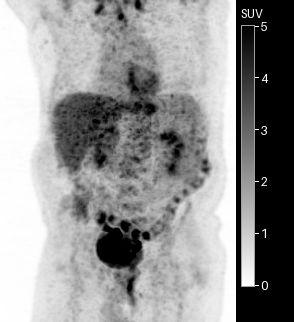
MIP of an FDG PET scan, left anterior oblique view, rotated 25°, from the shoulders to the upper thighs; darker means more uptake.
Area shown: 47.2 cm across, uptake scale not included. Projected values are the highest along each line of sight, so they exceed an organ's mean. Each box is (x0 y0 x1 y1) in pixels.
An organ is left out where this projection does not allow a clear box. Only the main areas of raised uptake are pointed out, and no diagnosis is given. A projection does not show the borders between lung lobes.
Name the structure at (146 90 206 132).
Spleen, projected value about SUV 2.5.
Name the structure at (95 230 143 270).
Urinary bladder, peak over SUV 5, where the scale ends.
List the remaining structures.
Right kidney: (84 116 121 175); peak over SUV 5, where the scale ends
Heart: (90 63 163 108); peak over SUV 5, where the scale ends
Liver: (49 93 135 181); projected value about SUV 3.5
Left kidney: (153 123 191 181); peak over SUV 5, where the scale ends
There is a focus of increased uptake in the lower neck, left of the midline (peak over SUV 5, where the scale ends), at (134 0 142 9). A focus of increased uptake lies in the lower neck or upper chest, near the midline, at (116 11 124 21); peak over SUV 5, where the scale ends. A focus of increased uptake lies in the lower neck or upper chest, right of the midline, at (94 3 104 13); peak SUV 4.9 in this picture.
Further areas of uptake project over the abdomen or pelvis at (102 222 127 240), (129 238 142 257), (126 276 134 295), (130 228 140 239), (96 212 107 225) and (141 231 150 240); brightest of these: peak over SUV 5, where the scale ends.